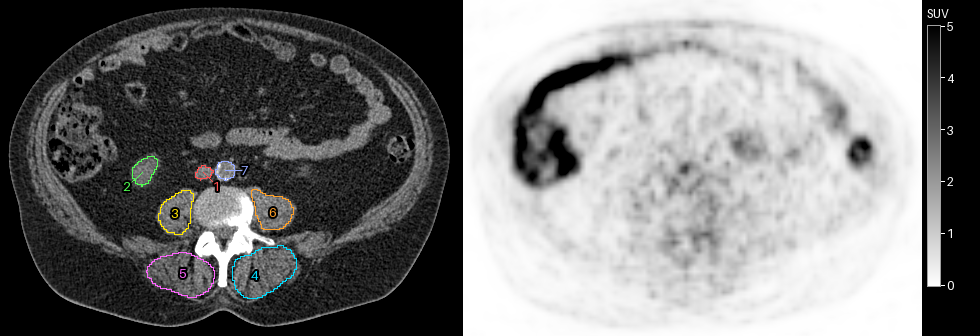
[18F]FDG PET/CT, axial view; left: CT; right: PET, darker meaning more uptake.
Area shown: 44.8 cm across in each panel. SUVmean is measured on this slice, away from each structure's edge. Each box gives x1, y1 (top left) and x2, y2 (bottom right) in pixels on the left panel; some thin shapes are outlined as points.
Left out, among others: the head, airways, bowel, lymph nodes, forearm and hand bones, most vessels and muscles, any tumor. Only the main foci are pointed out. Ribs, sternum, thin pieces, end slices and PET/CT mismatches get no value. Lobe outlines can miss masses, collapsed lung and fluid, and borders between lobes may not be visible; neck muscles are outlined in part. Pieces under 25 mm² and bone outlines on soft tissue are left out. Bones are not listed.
The slice passes through the abdomen.
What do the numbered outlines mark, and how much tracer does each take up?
1: inferior vena cava
2: right kidney
3: right psoas, SUVmean about 1.2
4: left deep back muscles, SUVmean about 1.0
5: right deep back muscles, SUVmean about 0.7
6: left psoas, SUVmean about 1.2
7: aorta, SUVmean about 2.7
There is increased uptake outside the named organs at x1=52 y1=56 x2=164 y2=182, x1=75 y1=129 x2=113 y2=176 and x1=388 y1=140 x2=406 y2=160 (highest among them: peak over SUV 5, where the scale ends).